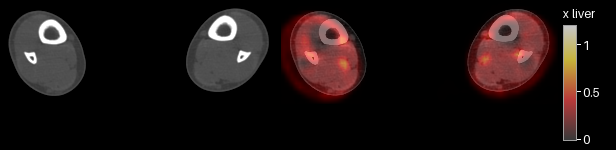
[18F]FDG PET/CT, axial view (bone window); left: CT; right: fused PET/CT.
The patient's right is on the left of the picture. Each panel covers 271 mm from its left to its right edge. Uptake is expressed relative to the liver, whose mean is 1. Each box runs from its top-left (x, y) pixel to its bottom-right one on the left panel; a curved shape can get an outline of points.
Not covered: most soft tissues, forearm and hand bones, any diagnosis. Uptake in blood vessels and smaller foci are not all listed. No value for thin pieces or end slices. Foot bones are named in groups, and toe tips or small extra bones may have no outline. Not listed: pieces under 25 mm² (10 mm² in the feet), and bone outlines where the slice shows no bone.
The slice passes through the lower legs.
Structures:
Left fibula: (236, 50) to (250, 62)
Right fibula: (24, 51) to (37, 64)
Left tibia: (207, 15) to (237, 41); about 0.1 x liver
Right tibia: (38, 19) to (66, 45); about 0.2 x liver